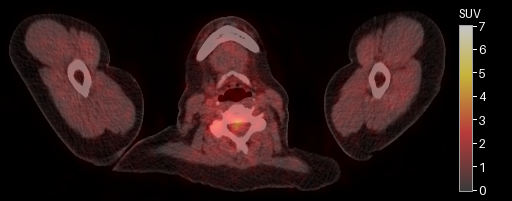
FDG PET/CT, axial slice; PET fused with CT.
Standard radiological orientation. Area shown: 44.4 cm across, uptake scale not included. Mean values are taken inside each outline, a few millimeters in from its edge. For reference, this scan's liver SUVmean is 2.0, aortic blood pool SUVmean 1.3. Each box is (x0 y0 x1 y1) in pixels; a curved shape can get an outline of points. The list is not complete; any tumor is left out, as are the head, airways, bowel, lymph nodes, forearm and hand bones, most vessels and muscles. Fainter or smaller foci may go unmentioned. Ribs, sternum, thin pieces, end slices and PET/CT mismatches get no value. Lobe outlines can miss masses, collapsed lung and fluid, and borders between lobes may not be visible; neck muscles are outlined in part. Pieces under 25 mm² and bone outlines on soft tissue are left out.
Level of the middle cervical spine.
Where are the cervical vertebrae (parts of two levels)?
At (229 104 243 111) and outline 252,107 251,116 262,114 265,126 249,134 245,141 246,153 236,151 236,143 228,134 216,136 210,130 213,121 223,120 224,112 239,115.
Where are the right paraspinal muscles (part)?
At (210 147 228 157).
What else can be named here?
Right humerus: (68 59 91 96); mean SUV 0.9
Left paraspinal muscles (part): (252 146 260 156)
Left humerus: (369 62 389 99); mean SUV 1.0